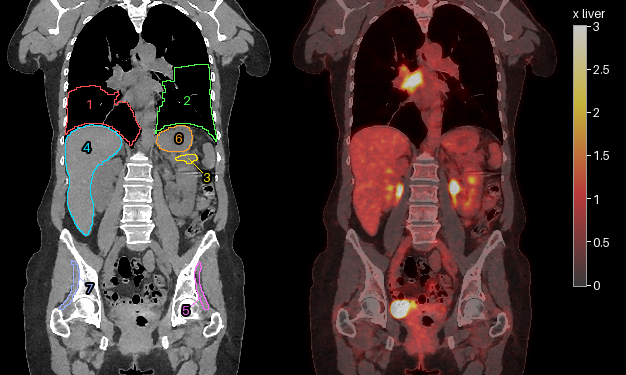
FDG PET/CT, coronal view; left: CT; right: fused PET/CT.
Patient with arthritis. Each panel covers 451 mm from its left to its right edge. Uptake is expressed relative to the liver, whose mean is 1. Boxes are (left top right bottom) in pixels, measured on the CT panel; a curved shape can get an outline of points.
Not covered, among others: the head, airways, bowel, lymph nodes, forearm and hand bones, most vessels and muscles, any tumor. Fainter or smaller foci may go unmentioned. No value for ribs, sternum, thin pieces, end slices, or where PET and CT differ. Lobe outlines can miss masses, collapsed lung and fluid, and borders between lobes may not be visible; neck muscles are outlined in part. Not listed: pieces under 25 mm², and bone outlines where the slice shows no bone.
The plane lies in the middle of the trunk.
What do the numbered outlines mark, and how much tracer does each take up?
1: right lower lobe, mean uptake 0.1 times the liver's
2: left lower lobe, mean uptake 0.1 times the liver's
3: pancreas, mean uptake 0.7 times the liver's
4: liver, mean uptake on this slice 1.0 times the whole liver's mean
5: left gluteus minimus
6: stomach, mean uptake 0.8 times the liver's
7: right gluteus minimus
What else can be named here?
Left adrenal gland: (155 150 161 156)
Right adrenal gland: (117 145 124 154)
Left kidney: (170 165 197 214); mean uptake 1.2 times the liver's
Right kidney: (91 157 120 210); mean uptake 1.3 times the liver's
Right middle lobe: outline 95,79 105,80 105,85 109,89 114,90 113,93 108,93 101,88 100,85 95,84 76,86 68,91 69,86
Left upper lobe: (142 4 208 66); mean uptake 0.1 times the liver's
Right upper lobe: (68 5 137 86); mean uptake 0.1 times the liver's
Spleen: (202 142 214 168); mean uptake 0.7 times the liver's
Left atrium: (125 84 147 103)
Aorta: (142 91 156 148) and (140 44 156 65); mean uptake 0.8 times the liver's
Left iliac vein: outline 151,240 157,242 163,250 164,256 171,266 171,271 165,270 159,257 151,249; mean uptake 0.7 times the liver's
Right iliac vein: outline 120,236 124,236 124,241 117,250 116,256 111,264 108,268 104,269 106,257; mean uptake 0.7 times the liver's
Pulmonary artery: (154 61 172 76) and (114 72 129 80); mean uptake 0.8 times the liver's
Left gluteus maximus: (200 344 215 373); mean uptake 0.2 times the liver's
Right gluteus maximus: (51 339 66 365); mean uptake 0.2 times the liver's
Left gluteus medius: (200 244 220 309); mean uptake 0.2 times the liver's
Right gluteus medius: (51 242 70 309); mean uptake 0.2 times the liver's
Left iliopsoas: outline 154,171 160,182 164,204 175,226 177,255 182,255 190,246 196,245 193,255 180,271 177,271 165,256 156,231 153,198; mean uptake 0.2 times the liver's
Right iliopsoas: outline 120,171 124,172 124,175 120,181 122,199 119,202 120,209 116,234 103,255 99,268 93,268 79,253 74,241 81,242 94,254 101,253 98,231; mean uptake 0.2 times the liver's
Left ilium and acetabulum: outline 209,229 214,232 216,240 198,257 193,271 193,285 198,299 195,303 186,301 177,307 187,318 185,321 173,325 171,315 178,274 192,259 204,234; mean uptake 0.3 times the liver's
Left inferior pubic (ischiopubic) ramus and ischium: (161 335 168 348)
Right ilium and acetabulum: outline 62,229 67,229 70,232 72,243 76,250 84,261 88,262 96,271 98,300 100,301 98,302 98,309 100,310 98,326 85,321 91,309 89,304 86,301 73,299 79,285 80,270 78,262 69,247 59,236; mean uptake 0.3 times the liver's
Right inferior pubic (ischiopubic) ramus and ischium: (99 336 106 348)
Left femur: (178 299 198 318) and (204 311 221 336); mean uptake 0.1 times the liver's
Right femur: (50 307 69 336) and (70 297 93 318); mean uptake 0.1 times the liver's
Left scapula: outline 217,0 221,1 215,7 214,15 219,24 219,33 224,35 224,39 222,40 220,40 218,36 218,24 216,20 208,14 207,11 202,11 192,5 195,5 199,9 208,11 214,6
Right scapula: outline 51,0 58,0 58,3 62,7 73,7 81,2 74,8 68,8 59,16 58,33 56,34 50,33 49,31 51,27 57,25 57,17 59,16 59,10
Vertebrae (parts of 7 levels): (124 0 149 15) and (131 16 144 29) and (131 151 147 159) and (124 162 152 180) and (123 184 150 201) and (120 204 150 220) and (120 224 153 243); mean uptake 0.5 times the liver's
Right ribs: (119 2 125 8) and (83 16 91 23) and (71 37 75 44) and (66 52 70 59) and (64 69 67 74) and (64 81 67 90) and (62 97 66 106) and (63 116 66 125) and (60 136 63 144) and (60 156 63 164) and (65 179 67 183)
Left ribs: (151 1 161 4) and (175 6 187 14) and (196 21 200 29) and (204 37 208 46) and (208 55 211 63) and (211 74 213 80) and (211 91 213 99) and (212 111 215 120) and (216 131 219 139) and (217 152 219 160) and (215 175 216 180)
On PET there is increased uptake at (162 180 172 195) and (184 179 186 181), in or next to the left kidney (brightest of these: peak above 3 times the liver's mean, the top of the scale). On PET there is increased uptake at (110 184 116 196), in or next to the right kidney (peak above 3 times the liver's mean, the top of the scale).
A focus of increased uptake lies in the chest, right of the midline, next to the left atrium and the pulmonary artery, at (114 70 136 93); peak above 3 times the liver's mean, the top of the scale.
There is also increased uptake at (104 300 128 318) (peak above 3 times the liver's mean, the top of the scale).